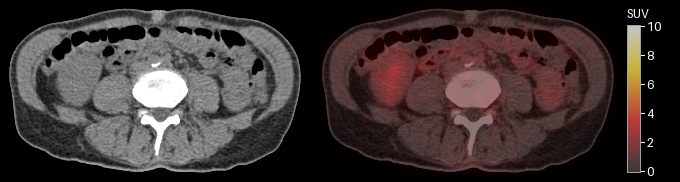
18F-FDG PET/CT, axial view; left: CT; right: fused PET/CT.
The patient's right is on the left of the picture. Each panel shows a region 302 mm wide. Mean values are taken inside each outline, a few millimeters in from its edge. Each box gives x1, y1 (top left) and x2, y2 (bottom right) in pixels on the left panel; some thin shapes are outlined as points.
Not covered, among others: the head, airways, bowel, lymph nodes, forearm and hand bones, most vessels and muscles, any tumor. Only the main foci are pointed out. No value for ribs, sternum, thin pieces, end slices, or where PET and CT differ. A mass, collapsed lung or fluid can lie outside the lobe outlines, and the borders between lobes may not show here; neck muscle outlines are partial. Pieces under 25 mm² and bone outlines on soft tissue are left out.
The slice passes through the abdomen.
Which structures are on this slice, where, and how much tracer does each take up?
Outlined structures:
- Right kidney: x1=58 y1=57 x2=100 y2=103; SUVmean 2.1
- Left common iliac artery: x1=161 y1=55 x2=169 y2=65
- Right common iliac artery: x1=149 y1=55 x2=158 y2=67
- Left deep back muscles: x1=164 y1=123 x2=226 y2=162; SUVmean 0.6
- Right deep back muscles: x1=89 y1=121 x2=154 y2=162; SUVmean 0.7
- Left psoas: x1=189 y1=72 x2=217 y2=110; SUVmean 0.8
- Right psoas: x1=93 y1=72 x2=131 y2=110; SUVmean 0.9
- Vertebra: x1=133 y1=72 x2=186 y2=107 and outline 144,115 158,123 177,115 178,122 169,123 163,129 157,154 155,143 158,132 151,123 141,122